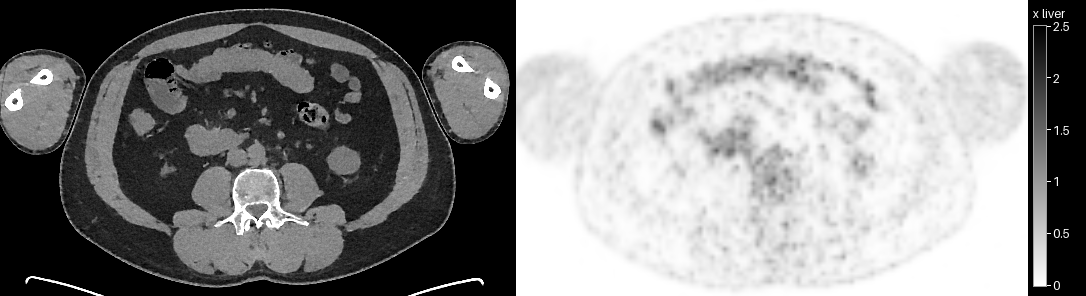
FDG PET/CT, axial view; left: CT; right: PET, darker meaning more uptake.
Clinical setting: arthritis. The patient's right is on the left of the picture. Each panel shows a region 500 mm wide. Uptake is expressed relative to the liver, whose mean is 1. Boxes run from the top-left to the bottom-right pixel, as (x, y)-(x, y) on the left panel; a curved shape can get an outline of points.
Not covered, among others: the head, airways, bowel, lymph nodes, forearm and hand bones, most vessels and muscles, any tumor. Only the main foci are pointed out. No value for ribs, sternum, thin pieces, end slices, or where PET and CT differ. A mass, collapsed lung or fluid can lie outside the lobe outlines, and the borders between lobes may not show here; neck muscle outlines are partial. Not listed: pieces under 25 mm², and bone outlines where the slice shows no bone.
Abdominal level.
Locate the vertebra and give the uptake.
Outline (245, 170) (271, 171) (277, 181) (281, 209) (309, 224) (304, 226) (295, 221) (275, 224) (265, 216) (258, 232) (251, 218) (244, 219) (240, 233) (231, 223) (212, 226) (235, 209) (233, 187) (236, 178); mean uptake 0.7 times the liver's.
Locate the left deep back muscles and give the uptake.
At (264, 223)-(339, 268); mean uptake 0.2 times the liver's.
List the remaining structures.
Left kidney: (330, 147)-(358, 172)
Aorta: (247, 142)-(264, 164); mean uptake 0.8 times the liver's
Left psoas: (281, 165)-(316, 210); mean uptake 0.2 times the liver's
Inferior vena cava: (227, 148)-(246, 166); mean uptake 0.7 times the liver's
Right psoas: (195, 168)-(230, 215); mean uptake 0.2 times the liver's
Right deep back muscles: (178, 226)-(253, 272); mean uptake 0.2 times the liver's